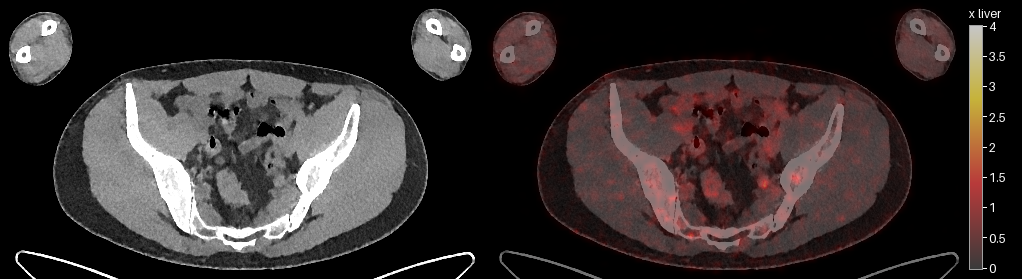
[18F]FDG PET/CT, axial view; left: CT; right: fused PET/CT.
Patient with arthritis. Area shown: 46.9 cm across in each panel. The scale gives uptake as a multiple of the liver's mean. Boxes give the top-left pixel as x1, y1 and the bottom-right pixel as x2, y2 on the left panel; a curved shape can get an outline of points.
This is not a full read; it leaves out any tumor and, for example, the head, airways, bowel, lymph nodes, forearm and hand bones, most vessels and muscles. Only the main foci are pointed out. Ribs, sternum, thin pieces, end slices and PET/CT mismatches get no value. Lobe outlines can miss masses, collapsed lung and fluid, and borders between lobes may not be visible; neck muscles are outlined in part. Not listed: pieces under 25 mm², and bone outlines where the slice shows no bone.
The slice passes through the pelvis.
Left external iliac artery at x1=286 y1=131 x2=293 y2=137. Right external iliac artery: x1=193 y1=116 x2=200 y2=126. Left external iliac vein at x1=282 y1=139 x2=295 y2=156. The right external iliac vein is at x1=196 y1=127 x2=207 y2=142. Left gluteus maximus, outline 396,171 394,190 380,209 304,249 290,252 284,249 288,239 309,227 322,214 354,200, mean uptake 0.2 times the liver's. The right gluteus maximus is at outline 91,174 112,183 162,222 187,234 198,242 198,249 188,252 167,246 125,223 97,195 91,184, mean uptake 0.2 times the liver's. The left gluteus medius is at x1=335 y1=105 x2=401 y2=196, mean uptake 0.2 times the liver's. Right gluteus medius outline 99,105 106,105 107,130 116,149 155,188 160,204 153,206 118,182 91,172 85,161 84,134 88,116: mean uptake 0.2 times the liver's. The left gluteus minimus is at outline 365,105 375,107 369,146 349,169 339,170 358,139 359,117, mean uptake 0.2 times the liver's. Right gluteus minimus outline 116,94 121,96 124,135 146,162 147,170 117,149 111,138 108,108: mean uptake 0.3 times the liver's. Left iliopsoas x1=293 y1=91 x2=354 y2=155: mean uptake 0.2 times the liver's. The right iliopsoas is at x1=137 y1=94 x2=195 y2=155, mean uptake 0.2 times the liver's. Left ilium outline 352,104 359,106 354,145 331,172 325,188 311,199 302,220 292,229 292,215 305,194 297,181 298,173 305,161 322,152 338,137: mean uptake 0.4 times the liver's. The right ilium is at outline 126,84 132,86 135,96 139,131 160,152 175,158 187,175 190,220 184,229 176,223 160,194 151,165 131,145 126,117, mean uptake 0.5 times the liver's. The sacrum is at outline 192,207 199,220 209,227 256,230 254,244 235,249 219,238 200,238 191,229 and x1=266 y1=216 x2=290 y2=238, mean uptake 0.5 times the liver's.